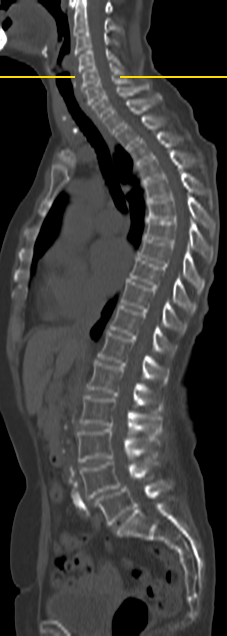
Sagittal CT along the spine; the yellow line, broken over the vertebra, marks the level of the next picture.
The line runs through the body of C5.
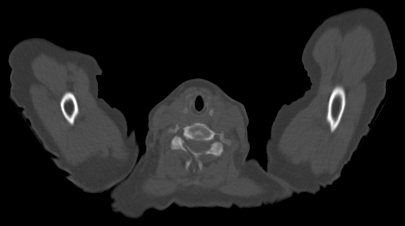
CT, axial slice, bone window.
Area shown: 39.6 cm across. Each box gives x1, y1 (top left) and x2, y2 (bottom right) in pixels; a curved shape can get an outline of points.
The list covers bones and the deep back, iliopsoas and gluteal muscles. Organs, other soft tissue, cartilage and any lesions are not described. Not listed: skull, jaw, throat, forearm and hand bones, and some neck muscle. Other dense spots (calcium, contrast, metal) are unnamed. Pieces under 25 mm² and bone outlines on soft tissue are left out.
Labeled structures:
C5 vertebra: x1=183 y1=122 x2=230 y2=144 and x1=171 y1=144 x2=185 y2=151 and x1=206 y1=149 x2=219 y2=155 and x1=168 y1=124 x2=179 y2=132
Part of C6: x1=212 y1=142 x2=222 y2=154 and x1=172 y1=136 x2=182 y2=144
Left humerus: x1=327 y1=84 x2=345 y2=131
Right humerus: x1=60 y1=91 x2=78 y2=124